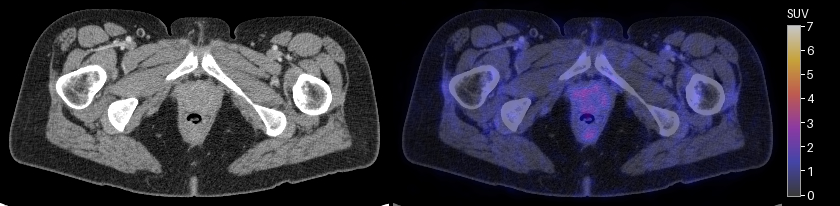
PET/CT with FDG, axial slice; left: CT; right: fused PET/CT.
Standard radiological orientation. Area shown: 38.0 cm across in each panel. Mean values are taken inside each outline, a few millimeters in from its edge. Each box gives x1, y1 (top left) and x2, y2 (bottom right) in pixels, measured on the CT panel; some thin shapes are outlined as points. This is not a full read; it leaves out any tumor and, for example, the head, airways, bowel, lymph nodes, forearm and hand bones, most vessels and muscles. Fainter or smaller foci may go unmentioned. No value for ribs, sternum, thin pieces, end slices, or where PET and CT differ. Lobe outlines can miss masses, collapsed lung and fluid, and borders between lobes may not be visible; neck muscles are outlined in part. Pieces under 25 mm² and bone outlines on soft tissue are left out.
Pelvis.
The left gluteus maximus is at x1=233 y1=118 x2=346 y2=174, mean SUV 0.5. The right gluteus maximus is at x1=48 y1=110 x2=158 y2=169, mean SUV 0.5. Left iliopsoas muscle at x1=288 y1=67 x2=299 y2=77. Right iliopsoas muscle x1=93 y1=47 x2=115 y2=66: mean SUV 0.8. Left ischium and pubis, outline 205,52 212,55 219,69 254,104 283,113 286,118 283,131 268,134 253,107 205,71 202,66, mean SUV 0.8. Right ischium, x1=108 y1=98 x2=138 y2=131, mean SUV 0.9. Right pubis: x1=165 y1=52 x2=196 y2=80. Left femur, x1=293 y1=74 x2=332 y2=115, mean SUV 0.7. Right femur x1=56 y1=65 x2=106 y2=108: mean SUV 0.5.